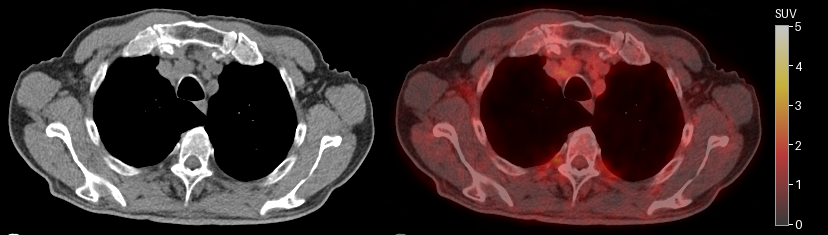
18F-FDG PET/CT, transverse slice; CT on the left, PET fused with CT on the right.
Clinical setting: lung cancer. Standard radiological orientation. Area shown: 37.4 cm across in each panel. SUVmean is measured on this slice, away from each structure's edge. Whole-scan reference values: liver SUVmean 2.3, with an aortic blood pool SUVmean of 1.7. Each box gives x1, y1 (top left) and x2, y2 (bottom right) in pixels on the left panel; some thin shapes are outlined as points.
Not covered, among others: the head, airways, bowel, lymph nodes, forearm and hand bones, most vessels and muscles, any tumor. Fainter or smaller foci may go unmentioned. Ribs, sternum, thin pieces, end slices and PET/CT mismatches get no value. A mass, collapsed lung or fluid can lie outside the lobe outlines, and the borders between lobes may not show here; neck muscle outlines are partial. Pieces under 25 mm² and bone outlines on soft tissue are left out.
Chest.
The left lower lobe is at x1=210 y1=135 x2=285 y2=180, SUVmean 0.4, well below the liver. Left upper lobe, x1=206 y1=64 x2=295 y2=152, SUVmean 0.3, well below the liver. Right upper lobe x1=95 y1=56 x2=205 y2=166: SUVmean 0.3, well below the liver. Left deep back muscles, x1=193 y1=179 x2=220 y2=198, SUVmean 0.9. Right deep back muscles x1=153 y1=175 x2=185 y2=198: SUVmean 0.8. Left clavicle at x1=214 y1=54 x2=221 y2=57. Right clavicle at x1=158 y1=43 x2=174 y2=53. Left scapula, outline 324,135 337,135 340,142 322,151 311,175 298,187 296,195 303,202 292,207 271,207 262,213 260,210 267,200 285,195 309,175, SUVmean 0.8. The right scapula is at outline 57,121 68,129 79,160 115,186 124,204 108,187 98,182 94,184 95,200 76,192 84,183 81,169 65,142 46,133 46,128, SUVmean 1.0. Sternum at x1=159 y1=22 x2=235 y2=51. The vertebrae (parts of two levels) are at x1=187 y1=127 x2=208 y2=137 and x1=172 y1=138 x2=212 y2=198, SUVmean 1.1. The right ribs are at x1=90 y1=65 x2=106 y2=94 and x1=87 y1=121 x2=98 y2=143 and x1=173 y1=144 x2=178 y2=152 and x1=107 y1=158 x2=140 y2=175. Left ribs at x1=246 y1=38 x2=263 y2=64 and x1=281 y1=70 x2=294 y2=98 and x1=295 y1=124 x2=305 y2=146 and x1=266 y1=158 x2=292 y2=183.